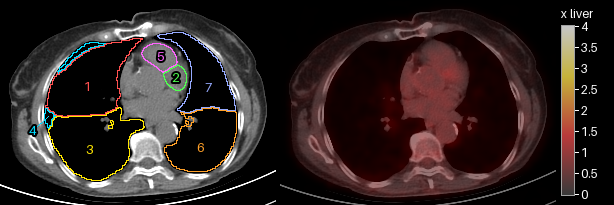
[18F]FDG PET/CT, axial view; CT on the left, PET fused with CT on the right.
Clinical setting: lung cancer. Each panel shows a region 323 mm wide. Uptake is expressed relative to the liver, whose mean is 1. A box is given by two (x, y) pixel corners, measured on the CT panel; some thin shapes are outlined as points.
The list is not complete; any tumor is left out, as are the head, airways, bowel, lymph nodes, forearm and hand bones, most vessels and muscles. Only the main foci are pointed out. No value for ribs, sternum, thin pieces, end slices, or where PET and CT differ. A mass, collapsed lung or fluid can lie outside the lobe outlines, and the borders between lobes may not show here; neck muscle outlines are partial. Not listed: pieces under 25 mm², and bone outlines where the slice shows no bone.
Thoracic level.
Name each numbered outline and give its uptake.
1: right middle lobe, mean uptake 0.2 times the liver's
2: myocardium
3: right lower lobe, mean uptake 0.3 times the liver's
4: right upper lobe
5: right ventricle, mean uptake 0.6 times the liver's
6: left lower lobe, mean uptake 0.3 times the liver's
7: left upper lobe, mean uptake 0.2 times the liver's
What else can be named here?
Left atrium: (127, 92)-(175, 119); mean uptake 0.7 times the liver's
Right atrium: (120, 61)-(132, 93); mean uptake 0.7 times the liver's
Aorta: (134, 69)-(161, 92) and (155, 120)-(176, 143); mean uptake 0.7 times the liver's
Left deep back muscles: (154, 175)-(184, 188)
Right deep back muscles: (115, 176)-(147, 190); mean uptake 0.4 times the liver's
Right scapula: (28, 136)-(52, 162)
Sternum: (119, 25)-(146, 38)
Vertebrae (parts of two levels): (132, 133)-(162, 161) and (126, 166)-(173, 180) and (148, 179)-(152, 186); mean uptake 0.7 times the liver's
Right ribs: (43, 64)-(59, 92) and (38, 107)-(43, 124) and (44, 134)-(53, 154) and (61, 164)-(76, 181) and (89, 180)-(110, 187)
Left ribs: (201, 41)-(222, 60) and (230, 83)-(239, 100) and (238, 112)-(242, 132) and (222, 150)-(235, 169) and (185, 174)-(207, 178)